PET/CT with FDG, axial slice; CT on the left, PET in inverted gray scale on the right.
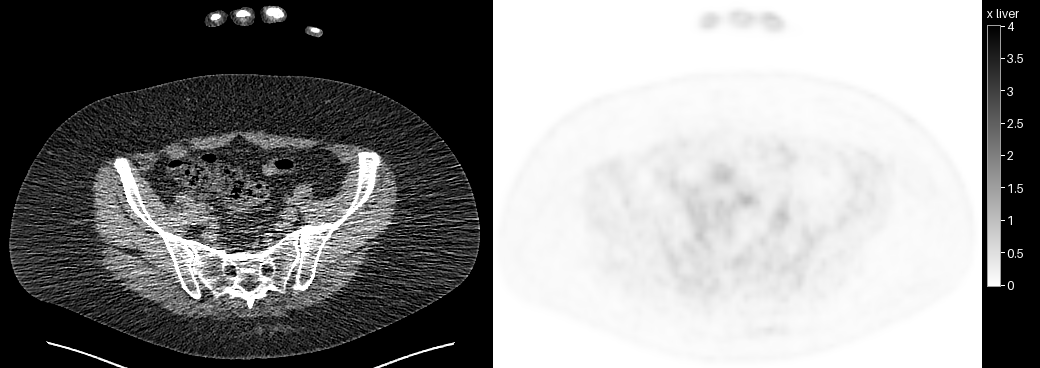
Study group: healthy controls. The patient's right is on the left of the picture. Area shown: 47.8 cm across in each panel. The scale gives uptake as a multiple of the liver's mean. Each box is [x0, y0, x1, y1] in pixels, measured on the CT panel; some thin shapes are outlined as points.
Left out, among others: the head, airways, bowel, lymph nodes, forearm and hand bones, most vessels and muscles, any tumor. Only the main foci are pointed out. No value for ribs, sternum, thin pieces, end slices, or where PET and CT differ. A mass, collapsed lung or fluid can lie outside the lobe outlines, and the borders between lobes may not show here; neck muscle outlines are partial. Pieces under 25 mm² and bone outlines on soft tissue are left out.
The slice passes through the pelvis.
Outlined structures:
Left iliac artery: [287, 196, 292, 203]
Right iliac artery: [201, 204, 206, 214]
Left iliac vein: [283, 206, 297, 222]
Right iliac vein: [199, 215, 209, 223]
Left deep back muscles: [259, 297, 283, 314]; mean uptake 0.1 times the liver's
Right deep back muscles: [215, 297, 245, 316]; mean uptake 0.2 times the liver's
Left gluteus maximus: outline 356,253 363,253 363,262 351,280 320,299 301,302 324,273; mean uptake 0.2 times the liver's
Right gluteus maximus: outline 106,249 132,256 165,277 190,300 205,307 205,311 179,312 130,288 102,263 102,250; mean uptake 0.2 times the liver's
Left gluteus medius: outline 384,178 389,178 394,186 394,205 385,228 342,259 321,265 321,255 327,244 353,216 372,205; mean uptake 0.2 times the liver's
Right gluteus medius: outline 99,180 108,184 121,215 168,253 172,271 158,268 137,249 115,245 99,234 93,206 93,186; mean uptake 0.3 times the liver's
Right gluteus minimus: outline 112,172 117,176 132,211 146,228 130,220 119,208 110,188 109,175; mean uptake 0.2 times the liver's
Left iliopsoas: [292, 164, 360, 222]; mean uptake 0.2 times the liver's
Right iliopsoas: [136, 178, 202, 234]; mean uptake 0.3 times the liver's
Left ilium: outline 360,151 373,152 379,159 373,189 330,234 318,256 313,278 303,290 297,289 294,285 299,264 298,231 308,225 334,221 355,199 361,178; mean uptake 0.4 times the liver's
Right ilium: outline 118,158 127,161 141,200 153,219 192,242 194,276 200,292 198,298 191,296 182,286 160,234 131,207 115,167; mean uptake 0.4 times the liver's
Sacrum: [192, 232, 298, 307]; mean uptake 0.4 times the liver's